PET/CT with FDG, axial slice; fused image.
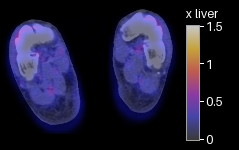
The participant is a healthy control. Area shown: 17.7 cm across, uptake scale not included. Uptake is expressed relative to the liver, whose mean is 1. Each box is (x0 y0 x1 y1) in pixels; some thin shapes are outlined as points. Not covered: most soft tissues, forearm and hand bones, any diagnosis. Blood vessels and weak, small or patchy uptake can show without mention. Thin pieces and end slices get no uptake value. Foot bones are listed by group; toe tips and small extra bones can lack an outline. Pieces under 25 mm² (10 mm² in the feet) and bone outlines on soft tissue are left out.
Ankle or foot level.
Anatomy and uptake:
- Left tarsal bones: (121 13 164 69); about 0.1 x liver
- Right tarsal bones: (15 23 54 80); about 0.2 x liver